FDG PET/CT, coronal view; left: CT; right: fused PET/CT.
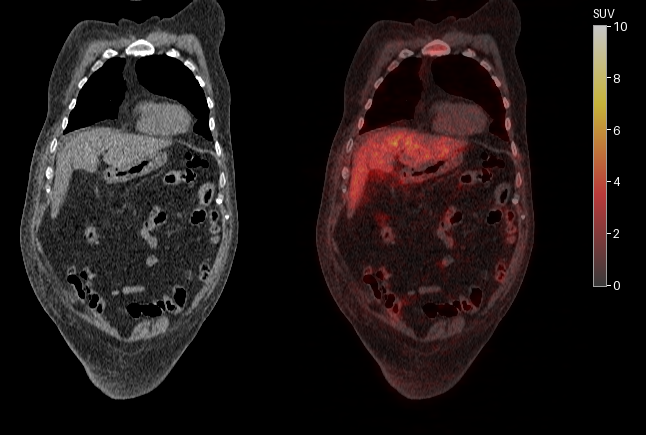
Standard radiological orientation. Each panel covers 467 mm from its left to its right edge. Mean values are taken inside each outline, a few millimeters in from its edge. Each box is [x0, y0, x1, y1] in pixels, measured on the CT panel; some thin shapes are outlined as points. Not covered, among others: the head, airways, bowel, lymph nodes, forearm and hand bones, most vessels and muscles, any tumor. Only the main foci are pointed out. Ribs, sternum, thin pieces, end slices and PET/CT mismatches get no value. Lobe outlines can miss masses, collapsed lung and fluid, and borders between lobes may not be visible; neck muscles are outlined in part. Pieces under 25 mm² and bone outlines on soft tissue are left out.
The plane lies in the front part of the trunk.
Anatomy and uptake:
Liver: outline 98,127 106,127 123,135 148,137 149,139 170,143 167,147 155,149 122,166 113,166 108,162 104,162 102,156 107,150 102,149 97,156 95,170 73,169 68,178 66,192 58,206 58,211 56,215 51,216 57,156 60,155 69,135 80,131 97,129; SUVmean 3.2
Left lower lobe: [208, 129, 211, 138]
Right middle lobe: [64, 90, 123, 132]; SUVmean 0.4
Left upper lobe: outline 149,56 173,58 190,71 195,79 192,84 193,87 196,90 200,88 204,97 201,104 207,111 207,121 203,126 211,140 194,132 194,126 198,118 184,104 171,96 152,93 138,80 135,66 139,60; SUVmean 0.3
Right upper lobe: [82, 60, 124, 95]; SUVmean 0.3
Stomach: [104, 150, 165, 183]; SUVmean 1.6; within 1 cm of its outline or inside it: peak SUV 4.7 in this picture
Myocardium: [165, 105, 190, 132]; SUVmean 1.0
Left ventricle: [177, 118, 182, 125]
Right ventricle: [135, 99, 174, 136]; SUVmean 1.0
Sternum: [126, 39, 152, 55]
Right ribs: [102, 51, 108, 57] and [92, 62, 101, 70] and [78, 79, 86, 87] and [69, 99, 75, 110] and [62, 118, 67, 128] and [50, 139, 56, 151] and [46, 167, 50, 177]
Left ribs: [166, 51, 178, 57] and [184, 62, 193, 70] and [196, 77, 203, 87] and [207, 99, 211, 108] and [208, 118, 214, 130] and [215, 142, 219, 155] and [220, 172, 223, 185]